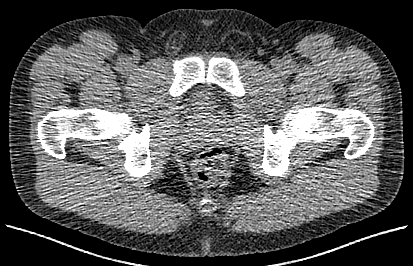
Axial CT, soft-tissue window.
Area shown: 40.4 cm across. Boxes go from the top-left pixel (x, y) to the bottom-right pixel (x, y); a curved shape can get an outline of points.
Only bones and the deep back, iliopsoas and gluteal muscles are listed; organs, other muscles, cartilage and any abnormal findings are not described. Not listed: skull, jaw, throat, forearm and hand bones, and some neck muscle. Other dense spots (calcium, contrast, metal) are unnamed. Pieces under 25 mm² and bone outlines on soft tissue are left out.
Pelvic level.
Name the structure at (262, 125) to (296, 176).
Left acetabulum and ischium.
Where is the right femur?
At (37, 108) to (131, 158).
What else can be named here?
Coccyx or lowest sacrum: (202, 200) to (213, 211)
Right gluteus maximus: (38, 160) to (184, 231)
Right acetabulum and ischium: (120, 123) to (150, 178)
Left gluteus maximus: (226, 160) to (375, 231)
Left iliopsoas: (296, 66) to (333, 101)
Left femur: (283, 106) to (374, 158)
Right iliopsoas: (83, 66) to (116, 99)
Right pubic bone: (169, 57) to (204, 96)
Left pubic bone: (208, 57) to (244, 96)